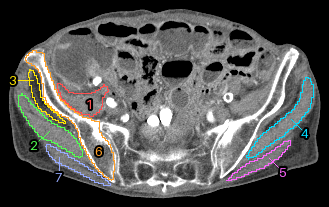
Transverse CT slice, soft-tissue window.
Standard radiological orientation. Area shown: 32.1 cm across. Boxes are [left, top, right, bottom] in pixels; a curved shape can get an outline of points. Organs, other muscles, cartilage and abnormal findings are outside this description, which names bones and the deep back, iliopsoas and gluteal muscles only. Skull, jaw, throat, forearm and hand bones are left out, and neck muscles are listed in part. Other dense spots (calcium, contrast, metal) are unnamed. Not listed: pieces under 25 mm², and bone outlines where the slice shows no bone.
Pelvic level.
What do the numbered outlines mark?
1: right iliopsoas
2: right gluteus medius
3: right gluteus minimus
4: left gluteus medius
5: left gluteus maximus
6: right ilium
7: right gluteus maximus
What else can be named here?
Left ilium: outline 291,49 298,52 298,57 285,80 281,105 261,121 244,156 220,177 215,166 215,149 225,134 226,124 248,117 263,105 277,70
Sacrum: outline 105,123 127,130 128,148 135,153 154,153 163,158 171,152 193,153 205,146 208,130 217,126 225,126 225,129 211,152 214,168 208,182 166,185 163,191 162,183 131,185 125,180 122,182 115,160 117,150 100,129
Right deep back muscles: [137, 184, 156, 191]
Left gluteus minimus: outline 295,64 299,64 304,72 293,103 281,116 265,125 266,118 285,99 286,83
Left iliopsoas: outline 277,64 264,102 250,114 235,111 237,97 223,88 223,83 228,78 237,78 244,91 250,92